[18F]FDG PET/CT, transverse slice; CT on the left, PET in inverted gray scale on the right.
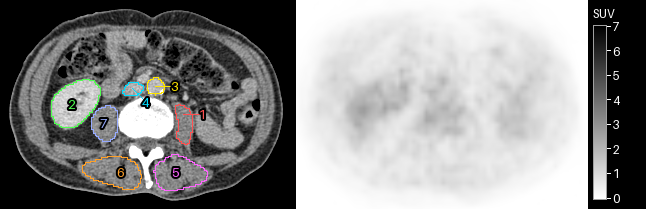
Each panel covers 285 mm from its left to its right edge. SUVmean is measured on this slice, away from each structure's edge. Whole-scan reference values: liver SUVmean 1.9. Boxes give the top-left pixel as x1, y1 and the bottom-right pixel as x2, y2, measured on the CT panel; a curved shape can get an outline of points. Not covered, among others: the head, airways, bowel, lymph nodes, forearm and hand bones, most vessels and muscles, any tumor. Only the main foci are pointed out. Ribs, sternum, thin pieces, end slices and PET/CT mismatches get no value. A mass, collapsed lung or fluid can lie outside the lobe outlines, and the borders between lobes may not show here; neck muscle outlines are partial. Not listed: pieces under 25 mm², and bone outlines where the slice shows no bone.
Abdominal level.
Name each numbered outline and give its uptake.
1: left psoas, SUVmean about 0.8
2: right kidney, SUVmean about 2.0, similar to the liver
3: aorta, SUVmean about 1.2, below the liver
4: inferior vena cava
5: left deep back muscles, SUVmean about 0.8
6: right deep back muscles, SUVmean about 0.7
7: right psoas, SUVmean about 0.8
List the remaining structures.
Vertebra: x1=119 y1=97 x2=172 y2=138 and outline 131,147 140,150 144,157 147,157 155,148 160,148 163,153 147,164 147,173 152,182 149,187 145,184 144,167 141,161 137,156 130,156 128,152; SUVmean about 1.5